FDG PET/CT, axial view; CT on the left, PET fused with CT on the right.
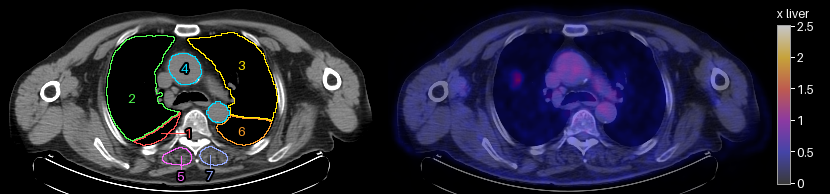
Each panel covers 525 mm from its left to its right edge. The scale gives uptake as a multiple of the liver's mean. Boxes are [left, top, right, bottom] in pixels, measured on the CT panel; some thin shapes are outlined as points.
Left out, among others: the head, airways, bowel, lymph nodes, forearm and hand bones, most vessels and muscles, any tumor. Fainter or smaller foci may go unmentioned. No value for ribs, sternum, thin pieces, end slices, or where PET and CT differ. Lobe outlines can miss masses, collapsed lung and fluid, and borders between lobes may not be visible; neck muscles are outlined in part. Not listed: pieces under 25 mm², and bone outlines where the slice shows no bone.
Thoracic level.
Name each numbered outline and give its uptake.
1: right lower lobe
2: right upper lobe, mean uptake 0.3 times the liver's
3: left upper lobe, mean uptake 0.2 times the liver's
4: aorta, mean uptake 0.8 times the liver's
5: right deep back muscles, mean uptake 0.3 times the liver's
6: left lower lobe, mean uptake 0.3 times the liver's
7: left deep back muscles, mean uptake 0.3 times the liver's
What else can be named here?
Left humerus: [323, 68, 340, 89]; mean uptake 0.2 times the liver's
Right humerus: [41, 81, 59, 101]; mean uptake 0.2 times the liver's
Left scapula: [269, 146, 287, 167]
Right scapula: outline 96,138 99,139 105,150 112,157 127,164 127,169 114,169 112,162 94,144
Sternum: [175, 24, 199, 36]
Vertebrae (parts of two levels): [182, 110, 208, 134] and [180, 139, 209, 153] and [198, 139, 205, 142]; mean uptake 0.6 times the liver's
Right ribs: [117, 30, 135, 44] and outline 104,107 106,108 114,127 125,144 122,143 110,129 104,115 and [172, 130, 180, 144] and [142, 145, 156, 154]
Left ribs: [243, 32, 259, 45] and [274, 75, 283, 112] and [248, 139, 268, 154]